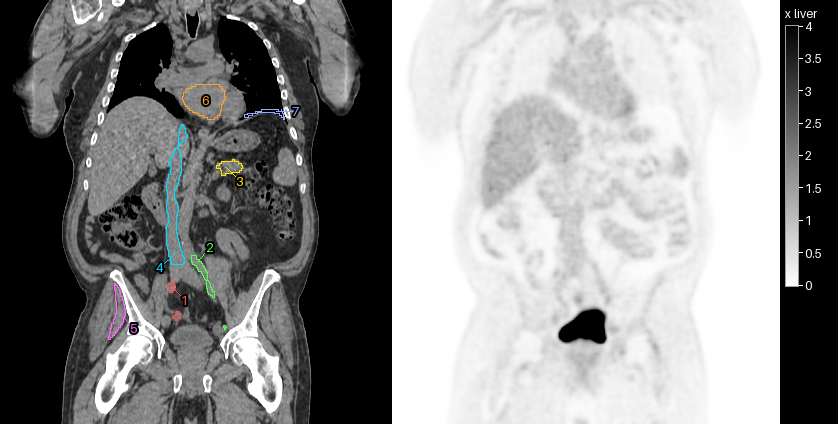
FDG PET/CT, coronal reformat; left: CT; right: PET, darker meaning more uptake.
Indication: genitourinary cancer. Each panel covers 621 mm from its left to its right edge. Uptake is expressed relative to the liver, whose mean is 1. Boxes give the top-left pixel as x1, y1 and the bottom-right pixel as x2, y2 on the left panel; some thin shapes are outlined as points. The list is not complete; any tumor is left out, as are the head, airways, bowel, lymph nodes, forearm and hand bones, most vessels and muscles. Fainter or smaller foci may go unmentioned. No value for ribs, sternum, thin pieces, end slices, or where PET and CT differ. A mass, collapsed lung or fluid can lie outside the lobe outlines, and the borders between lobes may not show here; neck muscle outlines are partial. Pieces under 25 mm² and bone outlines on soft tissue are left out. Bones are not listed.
The plane lies in the middle of the trunk.
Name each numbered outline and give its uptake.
1: right iliac artery
2: left iliac or femoral artery, mean uptake 0.7 times the liver's
3: pancreas, mean uptake 0.5 times the liver's
4: inferior vena cava, mean uptake 0.8 times the liver's
5: right gluteus minimus, mean uptake 0.3 times the liver's
6: left atrium, mean uptake 0.9 times the liver's
7: left lower lobe
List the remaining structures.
Urinary bladder: x1=171 y1=325 x2=212 y2=348; peak above 4 times the liver's mean, the top of the scale
Liver: x1=88 y1=98 x2=180 y2=215 and x1=179 y1=137 x2=189 y2=157; mean uptake on this slice 1.1 times the whole liver's mean
Right lower lobe: x1=154 y1=96 x2=182 y2=115 and outline 114,94 140,95 132,95 131,97 123,98 108,110 109,101; mean uptake 0.3 times the liver's
Right middle lobe: x1=115 y1=77 x2=170 y2=98; mean uptake 0.2 times the liver's
Left upper lobe: x1=217 y1=17 x2=281 y2=112; mean uptake 0.2 times the liver's
Right upper lobe: x1=117 y1=24 x2=171 y2=78; mean uptake 0.3 times the liver's
Spleen: x1=273 y1=148 x2=296 y2=185; mean uptake 0.7 times the liver's
Stomach: x1=209 y1=129 x2=260 y2=151; mean uptake 0.6 times the liver's
Left thyroid lobe: x1=200 y1=8 x2=206 y2=22
Myocardium: x1=221 y1=90 x2=245 y2=123; mean uptake 1.1 times the liver's
Left ventricle: x1=221 y1=99 x2=231 y2=113
Aorta: x1=177 y1=176 x2=194 y2=256 and x1=186 y1=41 x2=212 y2=61; mean uptake 0.8 times the liver's
Left iliac vein: x1=181 y1=265 x2=202 y2=288; mean uptake 0.5 times the liver's
Left external iliac or femoral vein: x1=214 y1=323 x2=223 y2=335; mean uptake 0.9 times the liver's
Right common iliac vein: x1=169 y1=266 x2=182 y2=280; mean uptake 0.8 times the liver's
Right iliac vein: x1=162 y1=315 x2=170 y2=327; mean uptake 0.7 times the liver's
Portal and splenic vein: x1=147 y1=146 x2=155 y2=153 and x1=211 y1=171 x2=219 y2=179
Pulmonary artery: x1=167 y1=60 x2=222 y2=83; mean uptake 0.8 times the liver's
Left gluteus medius: x1=271 y1=283 x2=290 y2=342; mean uptake 0.3 times the liver's
Right gluteus medius: x1=89 y1=289 x2=114 y2=344; mean uptake 0.3 times the liver's
Left gluteus minimus: x1=260 y1=293 x2=274 y2=344; mean uptake 0.3 times the liver's
Left iliopsoas: x1=208 y1=259 x2=262 y2=327; mean uptake 0.3 times the liver's
Right iliopsoas: x1=126 y1=278 x2=167 y2=325; mean uptake 0.4 times the liver's
On PET there is increased uptake at x1=167 y1=308 x2=214 y2=342, in or next to the urinary bladder (peak above 4 times the liver's mean, the top of the scale). The bladder's area of uptake on PET is larger than its outline on the CT.